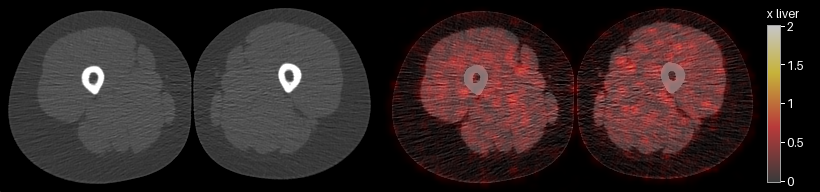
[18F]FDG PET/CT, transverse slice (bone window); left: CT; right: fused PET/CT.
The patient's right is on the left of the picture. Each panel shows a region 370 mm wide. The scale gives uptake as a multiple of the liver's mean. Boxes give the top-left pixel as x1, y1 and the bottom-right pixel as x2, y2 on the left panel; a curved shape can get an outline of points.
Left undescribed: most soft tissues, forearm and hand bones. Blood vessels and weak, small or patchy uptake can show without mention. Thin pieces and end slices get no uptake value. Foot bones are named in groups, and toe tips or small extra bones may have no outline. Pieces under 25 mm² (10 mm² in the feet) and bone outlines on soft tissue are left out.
Thigh level.
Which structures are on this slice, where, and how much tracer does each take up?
| Structure | Location | Uptake |
|---|---|---|
| left femur | x1=277 y1=62 x2=302 y2=93 | mean uptake 0.2 times the liver's |
| right femur | x1=81 y1=65 x2=104 y2=94 | mean uptake 0.2 times the liver's |